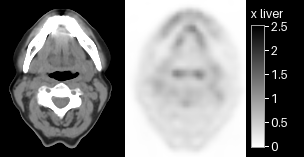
18F-FDG PET/CT, transverse slice; CT on the left, PET in inverted gray scale on the right.
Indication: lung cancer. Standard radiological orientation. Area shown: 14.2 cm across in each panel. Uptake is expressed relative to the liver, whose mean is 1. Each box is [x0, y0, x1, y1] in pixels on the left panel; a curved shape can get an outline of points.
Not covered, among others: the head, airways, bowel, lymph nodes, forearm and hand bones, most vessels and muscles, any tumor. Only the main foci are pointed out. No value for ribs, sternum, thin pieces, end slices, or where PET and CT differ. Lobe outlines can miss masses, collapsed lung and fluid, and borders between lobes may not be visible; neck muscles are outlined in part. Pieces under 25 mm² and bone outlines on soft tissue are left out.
Level of the middle cervical spine.
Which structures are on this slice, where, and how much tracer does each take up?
Cervical vertebra: [38, 83, 81, 118]; mean uptake 0.6 times the liver's